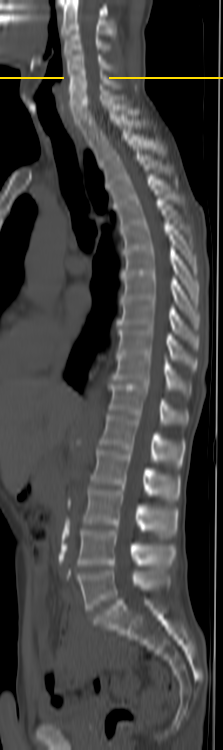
The yellow line on this side view shows where the following axial slice lies.
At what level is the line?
The line crosses the C5 vertebral body.
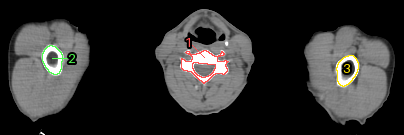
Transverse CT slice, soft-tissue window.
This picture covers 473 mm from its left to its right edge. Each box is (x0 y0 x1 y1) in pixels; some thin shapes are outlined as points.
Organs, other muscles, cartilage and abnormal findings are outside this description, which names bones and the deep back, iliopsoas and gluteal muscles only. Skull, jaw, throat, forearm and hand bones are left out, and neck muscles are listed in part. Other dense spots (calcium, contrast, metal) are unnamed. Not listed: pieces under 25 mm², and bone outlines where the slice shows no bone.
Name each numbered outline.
1: C5 vertebra
2: right humerus
3: left humerus